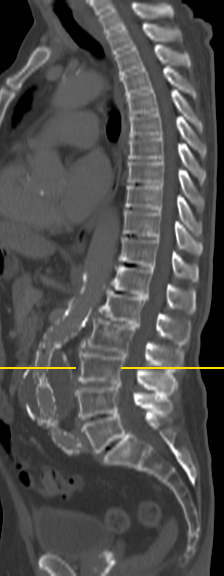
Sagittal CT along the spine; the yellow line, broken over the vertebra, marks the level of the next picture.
The line runs through the body of L3.
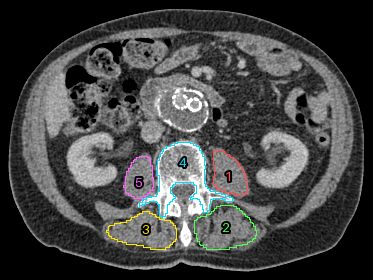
Axial CT, soft-tissue window.
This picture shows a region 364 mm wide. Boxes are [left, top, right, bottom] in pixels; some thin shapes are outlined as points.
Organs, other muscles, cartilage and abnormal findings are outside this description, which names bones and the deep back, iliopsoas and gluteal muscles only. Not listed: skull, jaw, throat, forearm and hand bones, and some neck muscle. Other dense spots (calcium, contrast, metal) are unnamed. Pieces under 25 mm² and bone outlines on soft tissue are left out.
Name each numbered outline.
1: left psoas
2: left deep back muscles
3: right deep back muscles
4: L3 vertebra
5: right psoas
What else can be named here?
Part of L2: [180, 225, 190, 244] and [168, 202, 179, 216] and [190, 200, 201, 213]